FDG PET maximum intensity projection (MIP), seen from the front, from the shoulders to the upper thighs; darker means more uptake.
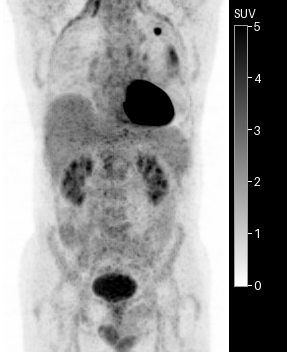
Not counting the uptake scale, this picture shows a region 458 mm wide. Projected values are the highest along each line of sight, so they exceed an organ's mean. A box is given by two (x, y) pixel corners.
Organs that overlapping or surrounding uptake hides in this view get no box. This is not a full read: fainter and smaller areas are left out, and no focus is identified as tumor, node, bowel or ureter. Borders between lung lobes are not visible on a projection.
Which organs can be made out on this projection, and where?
Heart (91, 66)-(175, 129): peak above the display maximum of SUV 5. Liver (44, 93)-(178, 189): around SUV 2.5 as projected. The spleen is at (140, 125)-(189, 184), around SUV 2.2 as projected. Left kidney, (134, 144)-(172, 208), peak above the display maximum of SUV 5. Right kidney, (56, 146)-(103, 210), peak above the display maximum of SUV 5. Bladder, (91, 273)-(138, 306), peak above the display maximum of SUV 5.
A focus of increased uptake lies in the chest, left of the midline, at (152, 26)-(162, 36); peak above the display maximum of SUV 5. Focal uptake in the lower neck, right of the midline, at (85, 0)-(101, 16): SUV up to 4.9 here. A focus of increased uptake lies in the chest, left of the midline, at (167, 47)-(178, 66); SUV up to 4.6 here. A focus of increased uptake lies in the chest, near the midline, at (106, 47)-(112, 58); SUV up to 3.3 here.